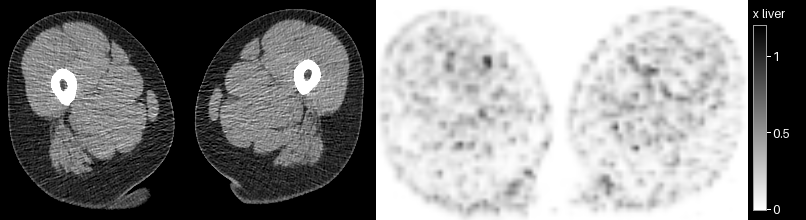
PET/CT with FDG, transverse slice; left: CT; right: PET, darker meaning more uptake.
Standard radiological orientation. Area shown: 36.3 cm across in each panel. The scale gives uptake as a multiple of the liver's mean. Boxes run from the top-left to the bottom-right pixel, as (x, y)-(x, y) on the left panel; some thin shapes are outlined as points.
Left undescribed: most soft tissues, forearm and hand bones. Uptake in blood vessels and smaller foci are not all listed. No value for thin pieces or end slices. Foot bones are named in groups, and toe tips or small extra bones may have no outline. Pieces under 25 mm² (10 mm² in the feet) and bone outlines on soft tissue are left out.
Thigh level.
| Structure | Location | Uptake |
|---|---|---|
| left gluteus maximus | (294, 132)-(315, 157) | - |
| left femur | (293, 59)-(320, 94) | mean uptake 0.1 times the liver's |
| right femur | (51, 68)-(76, 105) | mean uptake 0.1 times the liver's |